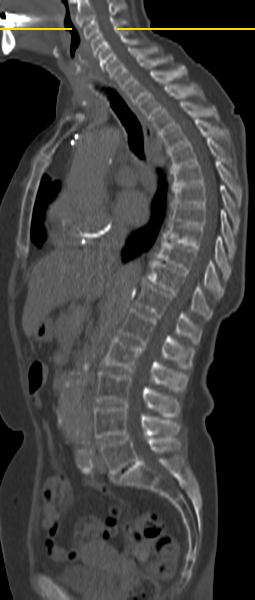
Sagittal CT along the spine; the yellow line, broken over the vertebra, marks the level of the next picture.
The slice is at C3.
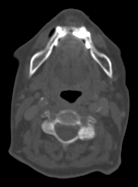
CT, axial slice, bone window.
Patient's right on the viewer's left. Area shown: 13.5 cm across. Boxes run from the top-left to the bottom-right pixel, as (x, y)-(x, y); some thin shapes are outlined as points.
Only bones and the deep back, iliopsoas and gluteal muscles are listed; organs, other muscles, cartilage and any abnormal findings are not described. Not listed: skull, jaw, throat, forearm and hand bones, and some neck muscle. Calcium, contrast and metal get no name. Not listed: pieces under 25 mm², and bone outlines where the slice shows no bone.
[{"structure": "C3 vertebra", "location": "(41, 110)-(94, 138) and (87, 116)-(96, 127)"}, {"structure": "part of C4", "location": "(57, 125)-(93, 146)"}]